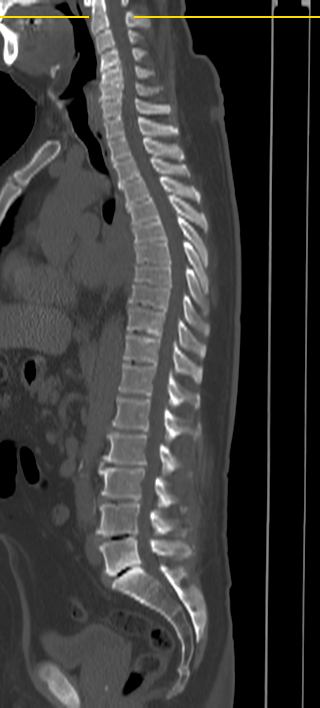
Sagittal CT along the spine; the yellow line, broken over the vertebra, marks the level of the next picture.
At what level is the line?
The line runs through the body of C2.
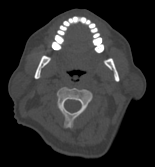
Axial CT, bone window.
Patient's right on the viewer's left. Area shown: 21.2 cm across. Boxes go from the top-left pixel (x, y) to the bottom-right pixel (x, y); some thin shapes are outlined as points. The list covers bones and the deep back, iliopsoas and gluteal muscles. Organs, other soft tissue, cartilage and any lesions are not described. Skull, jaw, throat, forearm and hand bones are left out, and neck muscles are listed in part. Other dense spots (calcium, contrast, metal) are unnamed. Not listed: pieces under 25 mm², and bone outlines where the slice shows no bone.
Anatomy:
C2 vertebra: (57, 87) to (91, 127)